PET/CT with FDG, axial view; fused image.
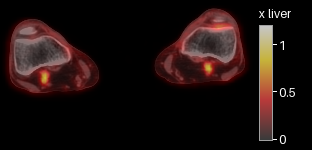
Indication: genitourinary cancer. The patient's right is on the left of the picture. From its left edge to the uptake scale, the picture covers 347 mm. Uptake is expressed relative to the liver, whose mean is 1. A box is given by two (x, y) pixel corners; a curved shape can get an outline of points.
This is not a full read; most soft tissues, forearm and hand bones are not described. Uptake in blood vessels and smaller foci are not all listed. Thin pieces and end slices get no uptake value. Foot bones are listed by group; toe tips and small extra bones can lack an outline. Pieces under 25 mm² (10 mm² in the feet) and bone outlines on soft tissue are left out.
Knee region.
On this slice:
Left femur: (181, 26)-(235, 62); mean uptake 0.1 times the liver's
Right femur: (14, 35)-(70, 75); mean uptake 0.1 times the liver's
Left patella: (214, 15)-(224, 21)
Right patella: (19, 25)-(35, 34)